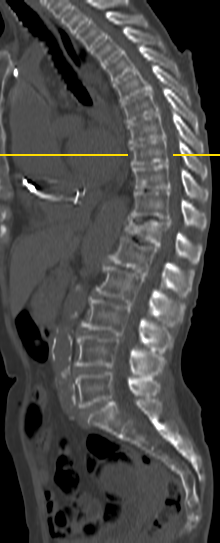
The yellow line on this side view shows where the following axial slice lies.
The slice is at T9.
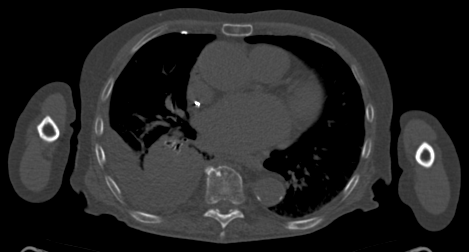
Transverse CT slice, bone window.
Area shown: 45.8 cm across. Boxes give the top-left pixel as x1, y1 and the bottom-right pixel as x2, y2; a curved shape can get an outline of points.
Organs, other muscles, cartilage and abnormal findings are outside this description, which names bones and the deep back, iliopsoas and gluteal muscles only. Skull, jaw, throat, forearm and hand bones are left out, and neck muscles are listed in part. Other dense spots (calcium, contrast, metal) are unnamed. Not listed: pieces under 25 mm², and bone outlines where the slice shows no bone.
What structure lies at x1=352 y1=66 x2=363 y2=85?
Left 5th rib.
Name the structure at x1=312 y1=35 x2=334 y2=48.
Left 4th rib.
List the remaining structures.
Right 9th rib: x1=132 y1=212 x2=162 y2=222
Left humerus: x1=415 y1=141 x2=434 y2=168
Right 4th rib: x1=130 y1=27 x2=160 y2=52
Sternum: x1=221 y1=23 x2=252 y2=35
Right deep back muscles: x1=176 y1=218 x2=217 y2=234
Left deep back muscles: x1=229 y1=221 x2=272 y2=236
Right 8th rib: x1=106 y1=177 x2=122 y2=202
Right humerus: x1=37 y1=115 x2=59 y2=142
Left 6th rib: x1=366 y1=104 x2=372 y2=122
T9 vertebra: x1=206 y1=166 x2=243 y2=203 and x1=203 y1=209 x2=243 y2=226
Left 8th rib: x1=341 y1=175 x2=357 y2=200
Left 7th rib: x1=361 y1=140 x2=369 y2=157
Right 6th rib: x1=95 y1=118 x2=102 y2=136
Right 5th rib: x1=101 y1=80 x2=112 y2=100
Right 7th rib: x1=96 y1=144 x2=105 y2=166
Left 9th rib: x1=283 y1=218 x2=320 y2=228